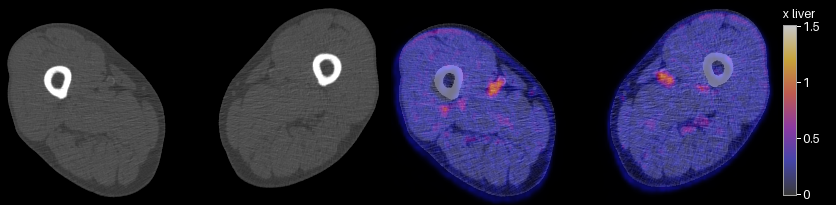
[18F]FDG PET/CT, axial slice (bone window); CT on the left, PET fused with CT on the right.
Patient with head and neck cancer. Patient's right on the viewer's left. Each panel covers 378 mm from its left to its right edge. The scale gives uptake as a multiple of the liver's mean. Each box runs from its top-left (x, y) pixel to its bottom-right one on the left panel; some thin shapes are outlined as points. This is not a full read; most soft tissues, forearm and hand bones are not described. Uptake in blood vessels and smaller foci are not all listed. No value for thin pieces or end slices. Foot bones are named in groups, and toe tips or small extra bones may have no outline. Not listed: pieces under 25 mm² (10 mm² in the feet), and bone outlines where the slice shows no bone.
The slice passes through the thighs.
The left femur is at (311, 52) to (341, 86), mean uptake 0.2 times the liver's. Right femur (43, 64) to (71, 99): mean uptake 0.1 times the liver's.